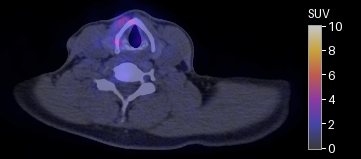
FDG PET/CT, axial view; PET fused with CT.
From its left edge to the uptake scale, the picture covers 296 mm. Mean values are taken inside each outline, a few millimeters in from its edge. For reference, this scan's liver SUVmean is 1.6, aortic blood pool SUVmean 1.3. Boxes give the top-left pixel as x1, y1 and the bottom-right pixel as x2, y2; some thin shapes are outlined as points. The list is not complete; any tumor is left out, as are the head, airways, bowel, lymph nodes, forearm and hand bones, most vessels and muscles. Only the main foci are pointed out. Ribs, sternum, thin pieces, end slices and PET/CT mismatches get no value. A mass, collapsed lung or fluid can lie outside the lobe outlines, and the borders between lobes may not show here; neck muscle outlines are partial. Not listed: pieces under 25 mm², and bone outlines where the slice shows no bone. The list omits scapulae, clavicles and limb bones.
The slice passes through the lower neck.
Structures:
- Left deep back muscles (part): x1=129 y1=98 x2=157 y2=125; SUVmean about 0.6
- Right deep back muscles (part): x1=88 y1=94 x2=114 y2=119; SUVmean about 0.6
- Cervical vertebrae (parts of two levels): x1=113 y1=63 x2=154 y2=81 and x1=96 y1=80 x2=111 y2=87 and x1=142 y1=83 x2=152 y2=87 and outline 106,85 114,86 118,95 124,100 132,96 141,86 154,90 130,99 122,110 122,100 112,90 99,88 99,86; SUVmean about 1.8
A focus of increased uptake lies in the lower neck, near the midline, in front of the spine, at x1=112 y1=38 x2=122 y2=47; peak SUV 3.8 in this picture. There is a focus of increased uptake in the lower neck, near the midline, in front of the spine (peak SUV 3.7 in this picture), at x1=115 y1=16 x2=137 y2=27. A focus of increased uptake lies in the lower neck, left of the midline, in front of the spine, at x1=136 y1=35 x2=141 y2=43; peak SUV 3.3 in this picture.